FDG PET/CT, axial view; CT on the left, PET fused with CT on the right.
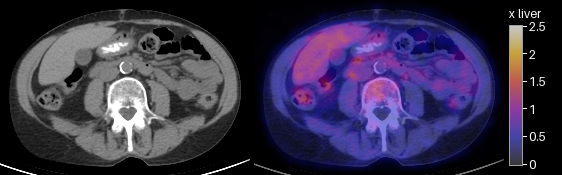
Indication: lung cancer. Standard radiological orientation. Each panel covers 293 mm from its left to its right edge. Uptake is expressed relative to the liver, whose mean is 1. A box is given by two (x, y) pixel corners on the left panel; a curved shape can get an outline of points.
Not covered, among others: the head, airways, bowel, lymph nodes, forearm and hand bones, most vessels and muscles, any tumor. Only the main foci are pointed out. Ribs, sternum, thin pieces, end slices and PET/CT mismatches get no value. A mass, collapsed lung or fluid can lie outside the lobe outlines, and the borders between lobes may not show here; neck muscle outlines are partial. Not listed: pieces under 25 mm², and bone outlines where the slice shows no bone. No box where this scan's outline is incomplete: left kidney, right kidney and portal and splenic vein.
Abdomen.
Gallbladder (75, 49)-(91, 64): mean uptake 0.8 times the liver's. Liver (38, 26)-(114, 84): here 1.1 times the whole liver's mean. Stomach at (120, 32)-(132, 41). Aorta: (119, 60)-(132, 72). The inferior vena cava is at (100, 64)-(118, 80). The left deep back muscles are at (135, 124)-(181, 156), mean uptake 0.4 times the liver's. Right deep back muscles, (77, 125)-(126, 158), mean uptake 0.5 times the liver's. Left psoas, (150, 82)-(168, 114), mean uptake 0.4 times the liver's. The right psoas is at (84, 80)-(103, 113), mean uptake 0.6 times the liver's. Vertebrae (parts of two levels), (105, 78)-(161, 150) and (116, 124)-(121, 131), mean uptake 0.9 times the liver's.